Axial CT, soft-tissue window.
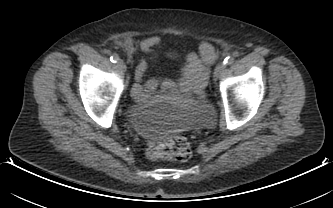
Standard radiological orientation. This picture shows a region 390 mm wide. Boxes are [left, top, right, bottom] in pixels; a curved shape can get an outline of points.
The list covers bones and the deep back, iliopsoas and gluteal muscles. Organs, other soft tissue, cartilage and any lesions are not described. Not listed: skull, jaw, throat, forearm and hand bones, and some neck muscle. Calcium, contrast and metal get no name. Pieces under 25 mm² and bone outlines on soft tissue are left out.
The slice passes through the pelvis.
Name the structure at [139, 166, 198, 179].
Coccyx or lowest sacrum.
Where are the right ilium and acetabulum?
At [79, 64, 122, 127].
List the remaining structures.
Left gluteus maximus: outline 296,129 296,134 267,155 217,176 204,173 212,162 248,140
Left gluteus medius: [248, 67, 301, 135]
Right gluteus minimus: outline 63,62 68,64 72,89 88,116 87,119 72,111 59,90 58,74
Left gluteus minimus: outline 271,66 278,69 277,99 262,118 251,123 267,92
Right gluteus maximus: outline 45,123 60,127 117,159 138,178 125,181 74,160 53,144
Left ilium and acetabulum: [220, 67, 263, 129]
Left iliopsoas: [226, 53, 262, 75]
Right iliopsoas: [77, 46, 115, 72]
Right gluteus medius: [34, 61, 71, 126] and [81, 129, 91, 136]